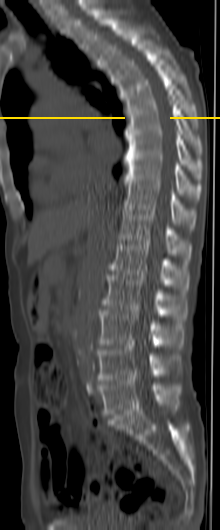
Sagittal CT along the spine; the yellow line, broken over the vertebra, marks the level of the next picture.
The line runs through the body of T8.
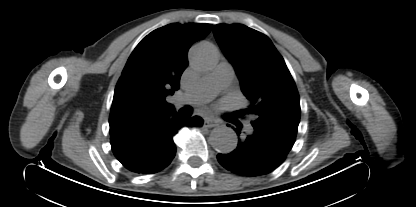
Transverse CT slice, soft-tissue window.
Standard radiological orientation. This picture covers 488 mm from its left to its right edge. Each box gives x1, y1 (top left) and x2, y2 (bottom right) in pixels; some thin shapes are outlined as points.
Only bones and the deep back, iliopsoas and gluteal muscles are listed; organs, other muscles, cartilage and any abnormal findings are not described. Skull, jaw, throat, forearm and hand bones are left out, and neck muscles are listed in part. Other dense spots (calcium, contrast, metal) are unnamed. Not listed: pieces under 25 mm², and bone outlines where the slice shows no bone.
[{"structure": "part of T7", "location": "x1=191 y1=180 x2=195 y2=188"}, {"structure": "T8", "location": "x1=180 y1=131 x2=207 y2=161 and x1=172 y1=165 x2=212 y2=178"}, {"structure": "left rib 3", "location": "x1=250 y1=23 x2=267 y2=34"}, {"structure": "left rib 4", "location": "x1=285 y1=59 x2=295 y2=78"}, {"structure": "left rib 5", "location": "x1=300 y1=99 x2=306 y2=112"}, {"structure": "left rib 6", "location": "x1=298 y1=122 x2=306 y2=133"}, {"structure": "left rib 7", "location": "x1=292 y1=140 x2=302 y2=152"}, {"structure": "left rib 8", "location": "x1=272 y1=161 x2=288 y2=178"}, {"structure": "right rib 3", "location": "x1=132 y1=25 x2=158 y2=48"}, {"structure": "right rib 4", "location": "x1=107 y1=90 x2=113 y2=109"}, {"structure": "right rib 5", "location": "x1=103 y1=122 x2=108 y2=135"}, {"structure": "right rib 6", "location": "x1=103 y1=143 x2=109 y2=152"}, {"structure": "right rib 7", "location": "x1=112 y1=160 x2=121 y2=171"}, {"structure": "right rib 8", "location": "x1=133 y1=175 x2=153 y2=183"}, {"structure": "sternum", "location": "x1=196 y1=14 x2=219 y2=23"}, {"structure": "left humerus", "location": "x1=350 y1=84 x2=368 y2=105"}, {"structure": "right humerus", "location": "x1=48 y1=67 x2=66 y2=88"}, {"structure": "left scapula", "location": "outline 314,149 317,150 317,153 311,161 297,173 292,174 292,169"}, {"structure": "right scapula", "location": "outline 91,147 95,148 107,170 114,176 113,181 109,181 95,164 90,155"}, {"structure": "left paraspinal muscles", "location": "x1=199 y1=175 x2=233 y2=188"}, {"structure": "right paraspinal muscles", "location": "x1=163 y1=174 x2=189 y2=188"}]